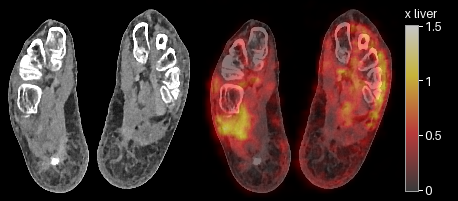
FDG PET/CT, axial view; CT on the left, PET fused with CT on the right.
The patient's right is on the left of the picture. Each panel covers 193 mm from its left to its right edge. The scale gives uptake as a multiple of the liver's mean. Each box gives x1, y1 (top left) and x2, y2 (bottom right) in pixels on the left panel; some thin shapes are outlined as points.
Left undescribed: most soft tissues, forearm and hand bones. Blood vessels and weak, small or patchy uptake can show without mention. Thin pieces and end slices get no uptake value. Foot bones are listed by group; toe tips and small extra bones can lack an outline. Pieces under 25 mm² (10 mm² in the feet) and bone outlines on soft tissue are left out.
Ankle or foot level.
Anatomy and uptake:
- Left metatarsal bones: x1=155 y1=31 x2=179 y2=104 and x1=134 y1=21 x2=150 y2=63; mean uptake 0.3 times the liver's away from the focus
- Right metatarsal bones: x1=20 y1=25 x2=65 y2=67; mean uptake 0.2 times the liver's
- Left tarsal bones: x1=155 y1=85 x2=170 y2=103
- Right tarsal bones: x1=17 y1=68 x2=41 y2=115 and x1=50 y1=156 x2=61 y2=164 and x1=51 y1=62 x2=61 y2=67; mean uptake 0.4 times the liver's
There is a focus of increased uptake in the right ankle or foot, next to the right tarsal bones (peak uptake 1.2 times the liver's mean), at x1=14 y1=106 x2=47 y2=139. There is a focus of increased uptake in the left ankle or foot, next to the left metatarsal bones (peak uptake 1.1 times the liver's mean), at x1=175 y1=52 x2=184 y2=91. There is a focus of increased uptake at the edge of the left metatarsal bones (peak uptake 1.1 times the liver's mean), at x1=174 y1=93 x2=180 y2=104. Blood vessels and other physiologic uptake can look like this, as can disease.